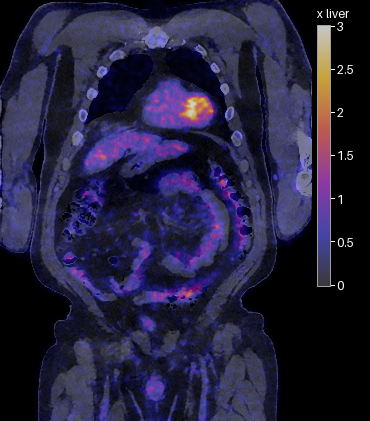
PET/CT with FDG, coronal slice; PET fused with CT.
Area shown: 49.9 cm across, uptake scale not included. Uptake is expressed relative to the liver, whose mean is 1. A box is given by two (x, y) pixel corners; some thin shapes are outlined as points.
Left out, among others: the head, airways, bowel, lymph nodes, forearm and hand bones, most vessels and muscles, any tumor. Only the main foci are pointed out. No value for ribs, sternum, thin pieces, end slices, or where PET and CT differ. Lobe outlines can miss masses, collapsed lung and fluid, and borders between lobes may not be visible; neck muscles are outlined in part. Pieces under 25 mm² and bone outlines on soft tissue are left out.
The plane lies in the front part of the trunk.
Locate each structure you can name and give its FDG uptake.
[{"structure": "urinary bladder", "location": "(147, 325)-(153, 330)"}, {"structure": "liver", "location": "(83, 130)-(160, 173)", "uptake": "mean uptake on this slice 0.9 times the whole liver's mean"}, {"structure": "right middle lobe", "location": "(85, 84)-(140, 120)", "uptake": "mean uptake 0.2 times the liver's"}, {"structure": "left upper lobe", "location": "outline (178, 49) (197, 50) (207, 61) (217, 76) (223, 91) (224, 118) (221, 102) (217, 95) (210, 93) (209, 90) (194, 83) (192, 80) (175, 73) (170, 68) (166, 60) (166, 54) (171, 50)", "uptake": "mean uptake 0.1 times the liver's"}, {"structure": "right upper lobe", "location": "(98, 54)-(151, 86)", "uptake": "mean uptake 0.1 times the liver's"}, {"structure": "stomach", "location": "(121, 140)-(189, 174)", "uptake": "mean uptake 0.7 times the liver's"}, {"structure": "myocardium", "location": "(181, 92)-(212, 126)", "uptake": "mean uptake 1.6 times the liver's"}, {"structure": "left ventricle", "location": "(190, 100)-(206, 120)", "uptake": "mean uptake 1.9 times the liver's"}, {"structure": "right ventricle", "location": "(141, 79)-(189, 128)", "uptake": "mean uptake 0.8 times the liver's"}, {"structure": "left iliopsoas", "location": "(216, 330)-(223, 351)"}, {"structure": "left humerus", "location": "(296, 125)-(311, 184)", "uptake": "mean uptake 0.2 times the liver's"}, {"structure": "sternum", "location": "(141, 26)-(168, 46)"}, {"structure": "right ribs", "location": "(110, 51)-(120, 58) and (97, 66)-(106, 78) and (87, 89)-(96, 99) and (79, 109)-(86, 120) and (72, 131)-(81, 144)"}, {"structure": "left ribs", "location": "(196, 45)-(205, 54) and (211, 62)-(218, 71) and (220, 84)-(228, 93) and (225, 107)-(232, 119) and (230, 131)-(241, 145)"}]